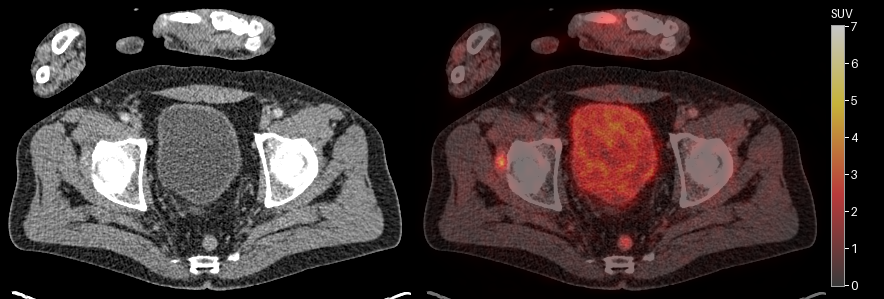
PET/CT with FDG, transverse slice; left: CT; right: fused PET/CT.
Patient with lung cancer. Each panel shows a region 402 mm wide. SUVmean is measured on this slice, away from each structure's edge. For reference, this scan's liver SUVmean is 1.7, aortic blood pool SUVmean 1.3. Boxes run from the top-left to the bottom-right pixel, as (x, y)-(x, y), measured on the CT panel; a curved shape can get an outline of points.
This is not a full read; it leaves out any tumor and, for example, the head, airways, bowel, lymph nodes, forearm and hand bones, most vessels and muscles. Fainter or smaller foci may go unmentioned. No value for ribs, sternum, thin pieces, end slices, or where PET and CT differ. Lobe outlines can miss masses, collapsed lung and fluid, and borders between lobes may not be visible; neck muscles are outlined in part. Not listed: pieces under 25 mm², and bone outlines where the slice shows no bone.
Pelvic level.
| Structure | Location | Uptake |
|---|---|---|
| bladder | (158, 104)-(240, 196) | SUV up to 3.7 here |
| left external iliac or femoral artery | (273, 109)-(283, 117) | - |
| right external iliac or femoral artery | (120, 113)-(129, 121) | - |
| left external iliac or femoral vein | (259, 112)-(272, 128) | - |
| right external iliac or femoral vein | (130, 116)-(143, 129) | - |
| left gluteus maximus | outline (371, 206) (380, 223) (375, 234) (349, 242) (302, 249) (259, 271) (236, 274) (228, 271) (245, 253) (273, 236) (323, 226) (349, 218) | mean SUV 0.4 |
| right gluteus maximus | outline (40, 212) (70, 223) (109, 227) (138, 236) (164, 253) (171, 263) (178, 266) (179, 272) (164, 274) (99, 246) (73, 245) (34, 237) (30, 224) | mean SUV 0.4 |
| left gluteus medius | (302, 152)-(370, 222) | mean SUV 0.5 |
| right gluteus medius | (33, 149)-(79, 218) | mean SUV 0.5 |
| left gluteus minimus | outline (342, 141) (347, 142) (349, 149) (335, 180) (309, 203) (301, 205) (302, 196) (324, 172) (334, 149) | mean SUV 0.6 |
| right gluteus minimus | outline (68, 161) (94, 190) (109, 201) (109, 205) (88, 200) (65, 180) (63, 170) | mean SUV 0.8 |
| left iliopsoas muscle | (271, 109)-(330, 137) | mean SUV 0.6 |
| right iliopsoas muscle | (77, 112)-(132, 138) | mean SUV 0.7 |
| left iliac bone and acetabulum | (254, 133)-(316, 206) | mean SUV 0.5 |
| right iliac bone and acetabulum | (93, 138)-(146, 211) | mean SUV 0.4 |
| sacrum | (190, 256)-(219, 272) and (228, 253)-(238, 260) | - |
| left femur | (284, 155)-(303, 174) | - |
| right femur | (98, 158)-(122, 183) | - |